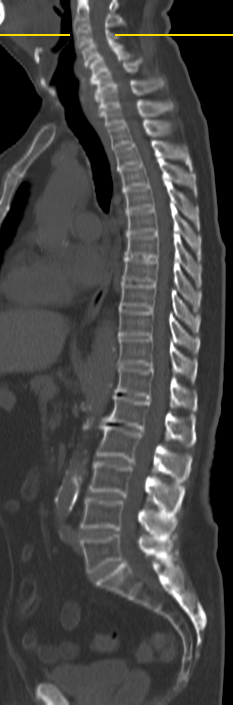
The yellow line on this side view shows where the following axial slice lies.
The line crosses the C3 vertebral body.
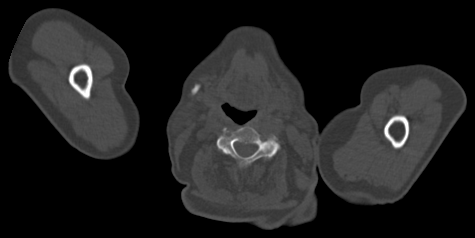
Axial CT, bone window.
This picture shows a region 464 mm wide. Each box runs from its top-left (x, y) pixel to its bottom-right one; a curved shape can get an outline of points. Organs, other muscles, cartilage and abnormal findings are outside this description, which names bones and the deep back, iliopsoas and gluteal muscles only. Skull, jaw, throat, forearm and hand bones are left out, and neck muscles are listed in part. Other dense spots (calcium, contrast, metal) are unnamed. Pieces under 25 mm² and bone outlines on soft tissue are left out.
Anatomy:
- C3 vertebra: (216, 126) to (278, 166) and (223, 127) to (228, 133)
- Left humerus: (384, 114) to (409, 148)
- Right humerus: (69, 62) to (92, 99)